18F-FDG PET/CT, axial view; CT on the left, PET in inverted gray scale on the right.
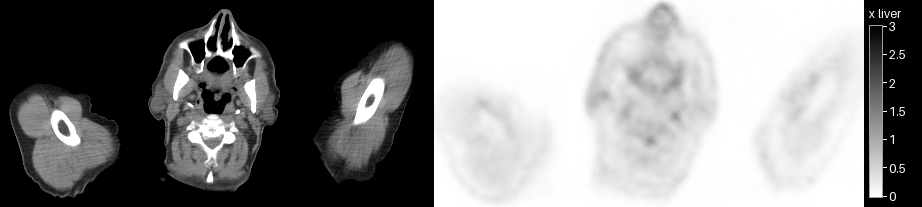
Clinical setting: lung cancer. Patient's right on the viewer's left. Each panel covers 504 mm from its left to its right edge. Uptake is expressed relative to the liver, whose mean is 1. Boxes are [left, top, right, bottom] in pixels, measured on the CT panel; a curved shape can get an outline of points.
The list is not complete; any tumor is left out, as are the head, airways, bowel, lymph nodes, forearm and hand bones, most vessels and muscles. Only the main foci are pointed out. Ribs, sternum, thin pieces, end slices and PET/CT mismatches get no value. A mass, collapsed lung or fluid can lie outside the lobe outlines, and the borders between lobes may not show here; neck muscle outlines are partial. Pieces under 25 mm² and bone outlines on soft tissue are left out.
Level of the middle cervical spine.
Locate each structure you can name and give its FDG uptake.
Anatomy and uptake:
Left humerus: [355, 77, 384, 122]; mean uptake 0.4 times the liver's
Right humerus: [51, 110, 78, 144]; mean uptake 0.2 times the liver's
Cervical vertebrae (parts of two levels): [187, 120, 237, 144] and [188, 132, 198, 142] and outline 195,133 209,149 213,150 219,146 215,154 216,165 213,163 206,163 208,158 207,153 198,139 194,136; mean uptake 0.7 times the liver's